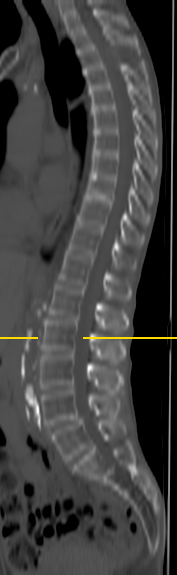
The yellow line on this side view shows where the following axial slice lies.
The line crosses the L2 vertebral body.
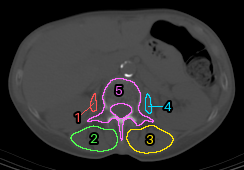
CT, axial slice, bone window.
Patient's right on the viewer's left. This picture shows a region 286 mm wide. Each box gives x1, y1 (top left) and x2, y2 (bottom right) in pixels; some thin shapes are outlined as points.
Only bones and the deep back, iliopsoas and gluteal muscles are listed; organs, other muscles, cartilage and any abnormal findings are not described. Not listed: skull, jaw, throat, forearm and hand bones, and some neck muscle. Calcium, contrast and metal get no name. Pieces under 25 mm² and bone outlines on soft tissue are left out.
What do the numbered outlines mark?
1: right psoas
2: right deep back muscles
3: left deep back muscles
4: left psoas
5: L2 vertebra
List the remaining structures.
Left 10th rib: x1=221 y1=75 x2=227 y2=89
Left 11th rib: x1=209 y1=110 x2=216 y2=120
Right 10th rib: x1=16 y1=70 x2=20 y2=83
Right 11th rib: x1=29 y1=105 x2=38 y2=118